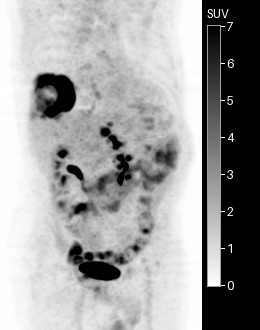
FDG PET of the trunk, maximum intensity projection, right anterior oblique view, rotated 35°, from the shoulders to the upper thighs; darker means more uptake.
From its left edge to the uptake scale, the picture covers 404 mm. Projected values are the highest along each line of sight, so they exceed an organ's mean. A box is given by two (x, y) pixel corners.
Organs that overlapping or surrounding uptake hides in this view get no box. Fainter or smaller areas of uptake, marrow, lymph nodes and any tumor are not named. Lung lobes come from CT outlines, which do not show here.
Organs that stand out:
Left kidney: (99, 127)-(142, 192); peak above SUV 7, the top of the scale
Right kidney: (43, 139)-(83, 195); peak above SUV 7, the top of the scale
Urinary bladder: (73, 247)-(128, 282); peak above SUV 7, the top of the scale
Increased uptake in the chest, right of the midline covers (30, 71)-(79, 119) (peak above SUV 7, the top of the scale). Focal uptake in the lower chest or upper abdomen, near the midline, at (99, 125)-(111, 138): peak above SUV 7, the top of the scale. Focal uptake in the chest, left of the midline, at (89, 82)-(102, 99): peak SUV 3.9 in this picture. There is a focus of increased uptake in the chest, left of the midline (peak SUV 3.5 in this picture), at (127, 98)-(146, 113). There is a focus of increased uptake in the chest, left of the midline (peak SUV 2.9 in this picture), at (150, 106)-(160, 113).
Further increased uptake at (87, 170)-(121, 195), (154, 143)-(176, 168), (141, 169)-(167, 189), (68, 202)-(97, 218) and (125, 160)-(143, 174) (highest among them: peak above SUV 7, the top of the scale) lies outside the named organs, though on this projection it may overlap them. There is also increased uptake at (66, 241)-(110, 266) on this projection (peak above SUV 7, the top of the scale).